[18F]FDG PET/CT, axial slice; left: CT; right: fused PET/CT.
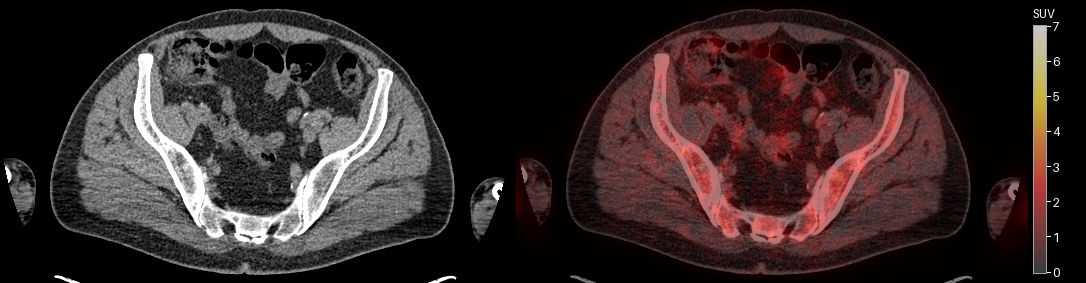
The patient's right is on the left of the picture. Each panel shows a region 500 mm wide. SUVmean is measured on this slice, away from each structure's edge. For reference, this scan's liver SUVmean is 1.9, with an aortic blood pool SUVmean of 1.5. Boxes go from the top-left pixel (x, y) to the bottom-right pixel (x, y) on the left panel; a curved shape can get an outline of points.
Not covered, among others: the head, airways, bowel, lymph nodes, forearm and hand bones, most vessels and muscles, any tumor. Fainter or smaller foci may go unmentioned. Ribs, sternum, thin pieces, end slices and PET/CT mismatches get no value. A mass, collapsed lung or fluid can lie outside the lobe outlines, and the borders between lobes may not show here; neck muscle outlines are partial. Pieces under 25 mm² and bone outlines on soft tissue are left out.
Pelvis.
Left external iliac artery: (303, 112) to (310, 121). Right external iliac artery: (198, 102) to (207, 112). Left external iliac vein: (303, 127) to (316, 141). Right iliac vein at (201, 110) to (210, 123). The left gluteus maximus is at (300, 184) to (422, 249), SUVmean about 0.6. The right gluteus maximus is at (78, 159) to (207, 248), SUVmean about 0.7. Left gluteus medius outline (406, 99) (416, 107) (424, 130) (427, 145) (424, 166) (419, 171) (378, 181) (347, 197) (340, 197) (338, 193) (346, 181) (387, 152) (397, 140) (405, 123) (403, 105): SUVmean about 0.8. Right gluteus medius outline (117, 78) (122, 79) (114, 96) (113, 120) (117, 134) (138, 155) (165, 173) (170, 178) (168, 184) (157, 183) (120, 164) (97, 160) (87, 152) (87, 122) (101, 92): SUVmean about 0.8. The left gluteus minimus is at outline (394, 84) (404, 96) (394, 137) (376, 157) (360, 166) (352, 166) (383, 131) (388, 118) (389, 90), SUVmean about 0.9. The right gluteus minimus is at outline (131, 70) (134, 72) (131, 115) (159, 160) (141, 152) (127, 138) (118, 118) (118, 90), SUVmean about 0.8. Left iliopsoas (308, 79) to (376, 152): SUVmean about 0.8. Right iliopsoas, (151, 76) to (199, 141), SUVmean about 0.8. Left ilium, outline (380, 68) (393, 73) (388, 87) (384, 126) (367, 151) (345, 167) (320, 214) (305, 231) (300, 232) (303, 228) (303, 192) (309, 175) (321, 159) (347, 147) (365, 129) (377, 91), SUVmean about 2.1. The right ilium is at outline (141, 53) (148, 53) (153, 58) (150, 109) (154, 123) (164, 135) (185, 148) (199, 168) (203, 197) (194, 217) (184, 203) (166, 162) (135, 123) (134, 107) (140, 74) (138, 56), SUVmean about 1.8. Sacrum, outline (303, 179) (299, 234) (292, 234) (287, 240) (274, 237) (280, 226) (279, 220) (270, 224) (262, 243) (238, 240) (235, 224) (228, 218) (217, 219) (223, 233) (217, 237) (209, 235) (200, 221) (204, 195) (214, 207) (224, 212) (260, 218) (279, 215) (291, 206), SUVmean about 2.0.